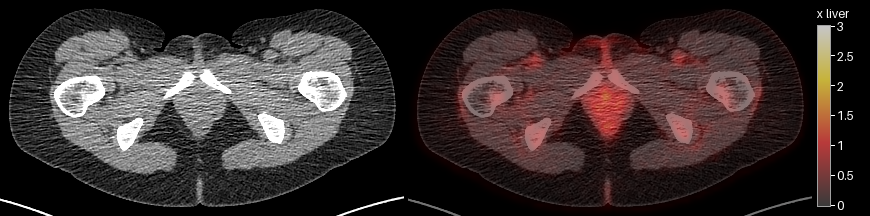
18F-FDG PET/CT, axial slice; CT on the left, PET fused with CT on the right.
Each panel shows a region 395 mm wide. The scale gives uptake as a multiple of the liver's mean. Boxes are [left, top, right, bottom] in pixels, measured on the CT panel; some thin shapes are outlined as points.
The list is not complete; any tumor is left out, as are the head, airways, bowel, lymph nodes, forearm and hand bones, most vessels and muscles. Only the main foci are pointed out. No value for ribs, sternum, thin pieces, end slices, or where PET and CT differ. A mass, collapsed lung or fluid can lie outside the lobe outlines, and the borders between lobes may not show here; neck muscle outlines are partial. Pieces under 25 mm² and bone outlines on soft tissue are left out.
Pelvic level.
On this slice:
Left gluteus maximus: [225, 115, 338, 169]; mean uptake 0.2 times the liver's
Right gluteus maximus: [60, 118, 173, 171]; mean uptake 0.2 times the liver's
Left iliopsoas: [285, 64, 299, 75]
Right iliopsoas: [100, 68, 110, 78]
Left ischium: [257, 113, 284, 143]; mean uptake 0.6 times the liver's
Left pubic bone: [200, 68, 232, 95]
Right ischium: [117, 118, 142, 149]; mean uptake 0.6 times the liver's
Right pubic bone: outline 187,70 195,76 193,80 175,94 163,98 165,93 179,81 183,72
Left femur: [298, 71, 346, 111]; mean uptake 0.3 times the liver's
Right femur: [54, 75, 104, 117]; mean uptake 0.3 times the liver's